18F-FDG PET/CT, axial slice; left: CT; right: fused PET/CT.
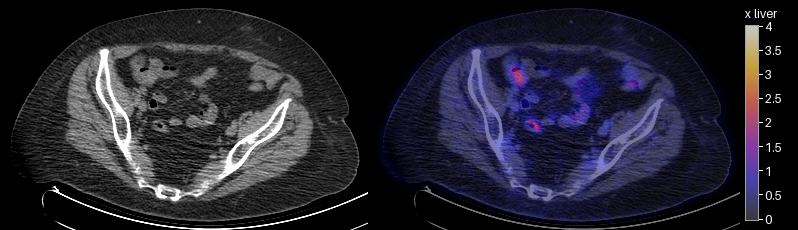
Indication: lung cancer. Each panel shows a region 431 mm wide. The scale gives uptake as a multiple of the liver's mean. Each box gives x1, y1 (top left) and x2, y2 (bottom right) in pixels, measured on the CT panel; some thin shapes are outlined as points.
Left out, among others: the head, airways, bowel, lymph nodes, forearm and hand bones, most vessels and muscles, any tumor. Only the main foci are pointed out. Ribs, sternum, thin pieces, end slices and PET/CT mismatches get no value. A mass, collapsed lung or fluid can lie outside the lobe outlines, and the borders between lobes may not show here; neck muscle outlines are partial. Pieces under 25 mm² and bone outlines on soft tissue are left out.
Pelvic level.
The left iliac artery is at x1=232 y1=120 x2=236 y2=125. The right external iliac artery is at x1=140 y1=88 x2=146 y2=97. The left external iliac vein is at x1=226 y1=125 x2=235 y2=136. Right iliac vein at x1=139 y1=101 x2=145 y2=111. Left gluteus maximus outline 282,160 290,162 290,165 278,175 223,196 209,196 250,169: about 0.3 x liver. Right gluteus maximus, outline 71,120 86,125 95,133 134,179 134,186 125,183 69,139 67,125, about 0.3 x liver. Left gluteus medius outline 301,113 306,114 310,122 307,145 302,153 247,164 258,152 293,132: about 0.3 x liver. Right gluteus medius x1=68 y1=67 x2=112 y2=139: about 0.4 x liver. The left gluteus minimus is at outline 292,104 300,109 300,113 290,131 257,149 260,143 282,126 286,110, about 0.3 x liver. Right gluteus minimus: outline 92,59 97,60 95,84 108,116 96,103 87,82 87,72. The left iliopsoas muscle is at outline 279,96 284,96 285,99 271,116 253,132 241,136 237,127 238,119 245,113 259,112, about 0.3 x liver. The right iliopsoas muscle is at x1=109 y1=68 x2=138 y2=112, about 0.4 x liver. Left iliac bone, outline 287,99 290,101 277,132 258,143 236,169 218,179 234,146 262,127, about 0.5 x liver. Right iliac bone outline 103,49 107,50 106,63 111,91 129,123 130,160 117,144 111,114 96,89 100,51: about 0.6 x liver. Sacrum outline 137,177 141,177 152,187 163,185 184,193 196,189 205,181 209,181 209,184 201,194 185,194 173,200 168,196 157,196 149,186 140,186 and x1=135 y1=167 x2=140 y2=174: about 0.5 x liver.